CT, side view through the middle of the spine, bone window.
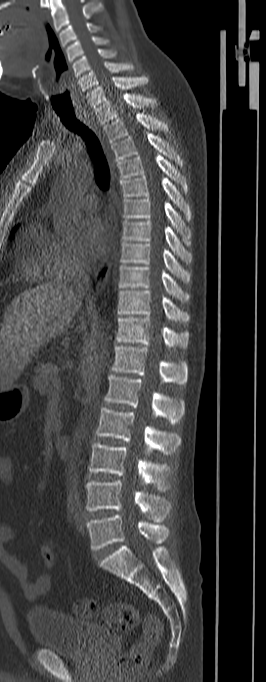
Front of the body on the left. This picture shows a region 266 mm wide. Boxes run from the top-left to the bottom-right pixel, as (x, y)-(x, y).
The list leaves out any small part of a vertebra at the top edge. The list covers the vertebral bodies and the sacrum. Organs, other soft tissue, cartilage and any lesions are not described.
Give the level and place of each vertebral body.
C2 at (50, 0)-(68, 32) (only partly shown). C3 at (60, 28)-(73, 42). C4: (66, 45)-(82, 57). C5: (73, 59)-(88, 73). C6: (79, 74)-(96, 88). The C7 vertebra is at (89, 89)-(105, 104). T1 at (96, 104)-(115, 122). T2: (106, 120)-(125, 137). T3: (112, 140)-(135, 157). The T4 vertebra is at (119, 158)-(142, 177). The T5 vertebra is at (122, 178)-(147, 196). The T6 vertebra is at (125, 199)-(150, 217). T7 at (123, 223)-(150, 240). The T8 vertebra is at (122, 244)-(150, 261). T9 at (120, 267)-(148, 285). T10: (118, 291)-(150, 313). T11: (117, 319)-(150, 342). T12 at (114, 347)-(146, 372). L1: (106, 377)-(140, 404). The L2 vertebra is at (98, 410)-(133, 440). L3 at (89, 443)-(125, 472). The L4 vertebra is at (87, 481)-(121, 510). L5 at (89, 517)-(123, 547). Sacrum and coccyx at (99, 544)-(186, 669).